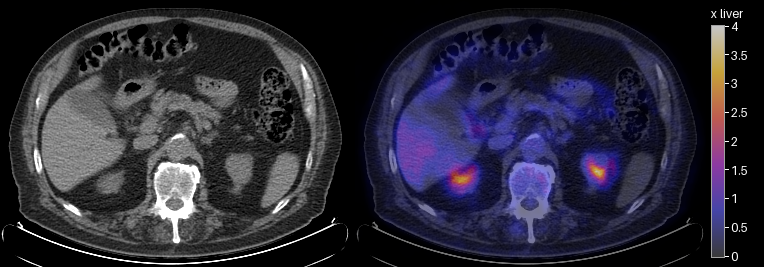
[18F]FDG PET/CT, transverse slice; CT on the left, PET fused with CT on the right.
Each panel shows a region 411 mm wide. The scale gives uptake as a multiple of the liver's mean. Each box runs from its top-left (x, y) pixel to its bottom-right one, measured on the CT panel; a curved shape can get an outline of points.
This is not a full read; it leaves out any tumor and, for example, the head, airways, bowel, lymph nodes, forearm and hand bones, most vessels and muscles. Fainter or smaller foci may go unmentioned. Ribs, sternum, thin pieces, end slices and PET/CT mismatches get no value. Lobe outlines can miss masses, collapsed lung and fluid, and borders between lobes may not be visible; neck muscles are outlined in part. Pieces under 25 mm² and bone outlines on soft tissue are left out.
Abdominal level.
Left adrenal gland at (201, 131) to (217, 144). The gallbladder is at (69, 90) to (112, 126), mean uptake 0.4 times the liver's. The left kidney is at (225, 153) to (253, 186), mean uptake 2.0 times the liver's. Right kidney at (97, 172) to (123, 193). Liver, (41, 76) to (123, 190), mean uptake on this slice 0.8 times the whole liver's mean. Pancreas, (150, 90) to (221, 124), mean uptake 0.5 times the liver's. Spleen: (263, 153) to (299, 206). Stomach, (117, 76) to (154, 102), mean uptake 0.3 times the liver's. Aorta, (166, 134) to (191, 157), mean uptake 0.8 times the liver's. Inferior vena cava, (133, 135) to (158, 148), mean uptake 0.7 times the liver's. The portal and splenic vein is at (140, 118) to (157, 131) and (197, 121) to (210, 129). The left deep back muscles are at (181, 217) to (222, 243), mean uptake 0.3 times the liver's. Right deep back muscles (121, 219) to (169, 242): mean uptake 0.3 times the liver's. Vertebra, (149, 163) to (199, 242), mean uptake 0.8 times the liver's. Right ribs: (34, 150) to (40, 172) and (64, 205) to (80, 215). Left ribs at (306, 154) to (311, 168) and (273, 200) to (288, 213).
On PET there is increased uptake at (235, 164) to (249, 178), in or next to the left kidney (peak uptake 3.7 times the liver's mean). Increased uptake in or close to the right kidney lies at (96, 171) to (116, 184); peak uptake 3.1 times the liver's mean.